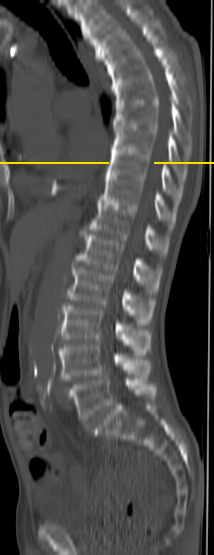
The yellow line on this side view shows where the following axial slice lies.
The slice is at T10.
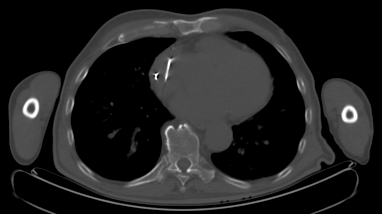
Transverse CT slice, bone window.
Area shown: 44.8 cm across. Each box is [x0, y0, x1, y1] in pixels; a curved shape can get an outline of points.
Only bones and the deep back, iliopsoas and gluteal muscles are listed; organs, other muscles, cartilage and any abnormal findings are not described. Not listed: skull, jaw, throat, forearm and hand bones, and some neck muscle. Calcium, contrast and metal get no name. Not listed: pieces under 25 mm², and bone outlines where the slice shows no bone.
Part of T9: [177, 174, 188, 185]. T10: [159, 128, 211, 181]. Left rib 5 at [276, 46, 290, 62]. The left rib 6 is at [297, 78, 305, 93]. The left rib 7 is at [305, 109, 311, 124]. Left rib 8: [298, 139, 305, 153]. Left rib 9: [273, 167, 291, 182]. The left rib 10 is at outline 202,156 214,169 249,186 240,187 218,179 214,171 200,163. Right rib 5 at [102, 35, 123, 49]. The right rib 6 is at [75, 68, 87, 83]. The right rib 7 is at [66, 98, 73, 115]. Right rib 8 at [68, 130, 73, 145]. Right rib 9: [78, 162, 97, 181]. Right rib 10: outline 165,156 167,164 155,179 128,186 129,183 149,173. The sternum is at [174, 19, 203, 34]. The left humerus is at [341, 104, 357, 123]. Right humerus at [22, 96, 39, 118]. The left paraspinal muscles are at [187, 178, 227, 193]. Right paraspinal muscles: [144, 178, 178, 192].